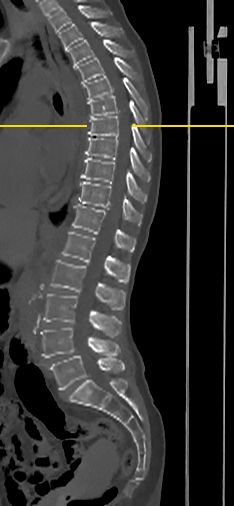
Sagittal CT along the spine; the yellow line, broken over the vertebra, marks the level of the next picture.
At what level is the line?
The slice is at T8.
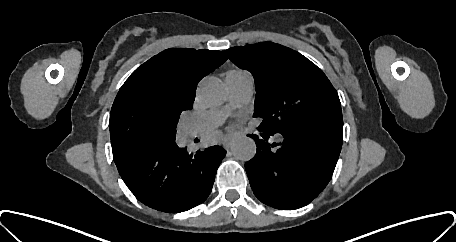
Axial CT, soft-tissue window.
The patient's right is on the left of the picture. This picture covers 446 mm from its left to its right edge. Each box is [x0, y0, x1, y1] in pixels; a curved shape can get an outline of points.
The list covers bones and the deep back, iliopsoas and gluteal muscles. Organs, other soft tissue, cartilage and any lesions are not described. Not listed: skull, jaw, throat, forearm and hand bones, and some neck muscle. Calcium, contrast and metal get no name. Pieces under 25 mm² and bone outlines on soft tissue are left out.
Part of T7: [232, 208, 237, 216]. T8 vertebra at [203, 160, 260, 215]. Left 4th rib at [299, 51, 322, 67]. Left 5th rib: [337, 89, 344, 105]. The left 6th rib is at [343, 123, 348, 141]. Left 7th rib at [332, 158, 341, 182]. Left 8th rib: [258, 203, 313, 216]. The right 4th rib is at [117, 65, 139, 88]. Right 5th rib: [103, 112, 108, 128]. Right 6th rib: [105, 143, 111, 162]. Right 7th rib: [118, 179, 139, 207]. Right 8th rib at [174, 203, 206, 218] and [211, 187, 215, 195]. Sternum at [207, 39, 229, 49]. Left humerus: [392, 61, 409, 80]. Right humerus at [44, 62, 63, 83]. Left deep back muscles: [239, 209, 270, 224]. The right deep back muscles are at [200, 208, 230, 222].